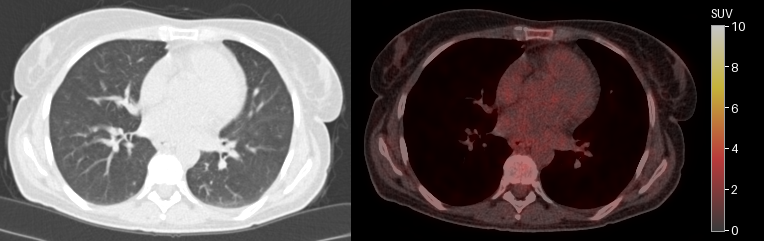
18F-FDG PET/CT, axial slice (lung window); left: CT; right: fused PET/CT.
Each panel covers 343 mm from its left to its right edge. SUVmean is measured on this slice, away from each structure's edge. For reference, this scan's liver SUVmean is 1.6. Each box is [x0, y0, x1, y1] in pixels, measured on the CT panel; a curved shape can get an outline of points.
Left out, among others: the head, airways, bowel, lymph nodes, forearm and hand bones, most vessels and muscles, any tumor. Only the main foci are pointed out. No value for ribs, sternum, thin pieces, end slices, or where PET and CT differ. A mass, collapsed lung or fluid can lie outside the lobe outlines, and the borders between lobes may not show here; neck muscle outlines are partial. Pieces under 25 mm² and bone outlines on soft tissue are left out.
Chest.
| Structure | Location | Uptake |
|---|---|---|
| lower lobe of the left lung | [186, 118, 293, 208] | mean SUV 0.5, well below the liver |
| lower lobe of the right lung | [49, 109, 156, 205] | mean SUV 0.5, well below the liver |
| middle lobe of the right lung | [50, 40, 166, 120] | mean SUV 0.4, well below the liver |
| upper lobe of the left lung | [221, 40, 293, 132] | mean SUV 0.4, well below the liver |
| heart muscle | [197, 72, 245, 120] | mean SUV 0.9, below the liver |
| left atrium | [144, 104, 208, 137] | mean SUV 1.3, below the liver |
| right atrium | [140, 63, 168, 105] | mean SUV 1.4, similar to the liver |
| left ventricle | [190, 87, 226, 109] | - |
| right ventricle | [166, 47, 231, 82] | mean SUV 1.1, below the liver |
| aorta | [177, 143, 199, 166] and [170, 81, 186, 100] | mean SUV 1.4, similar to the liver |
| left paraspinal muscles | [169, 204, 203, 222] | mean SUV 0.6 |
| right paraspinal muscles | [130, 203, 159, 220] | mean SUV 0.7 |
| left scapula | [285, 160, 311, 191] | - |
| right scapula | [24, 139, 45, 174] | - |
| sternum | [168, 28, 197, 39] | - |
| vertebrae (parts of two levels) | [149, 157, 182, 183] and [150, 192, 159, 197] and [172, 192, 179, 199] and [149, 195, 179, 211] | - |
| right ribs | [69, 43, 97, 65] and [43, 93, 51, 116] and [44, 137, 51, 162] and [138, 181, 150, 198] and [64, 184, 88, 208] | - |
| left ribs | [241, 38, 266, 54] and [292, 92, 299, 125] and [283, 149, 293, 174] and [180, 183, 196, 203] and [237, 197, 266, 219] | - |